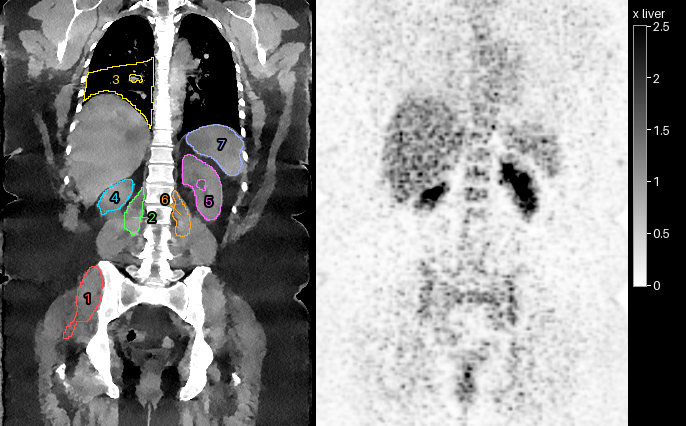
FDG PET/CT, coronal view; CT on the left, PET in inverted gray scale on the right.
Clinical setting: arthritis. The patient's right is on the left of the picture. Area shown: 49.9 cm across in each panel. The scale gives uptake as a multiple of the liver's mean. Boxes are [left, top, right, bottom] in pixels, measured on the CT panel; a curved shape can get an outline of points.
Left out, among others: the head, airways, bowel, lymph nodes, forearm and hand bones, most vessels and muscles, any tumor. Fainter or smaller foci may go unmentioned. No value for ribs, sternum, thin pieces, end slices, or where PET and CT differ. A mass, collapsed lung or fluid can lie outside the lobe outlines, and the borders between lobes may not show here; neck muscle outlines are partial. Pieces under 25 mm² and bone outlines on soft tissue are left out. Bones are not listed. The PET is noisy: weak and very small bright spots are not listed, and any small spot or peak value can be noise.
The plane lies in the back part of the trunk.
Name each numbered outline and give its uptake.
1: right gluteus medius, about 0.3 x liver
2: right psoas muscle, about 0.2 x liver
3: lower lobe of the right lung, about 0.4 x liver
4: right kidney, above the display maximum of 2.5 x liver
5: left kidney, about 2.5 x liver
6: left psoas muscle, about 0.2 x liver
7: spleen, about 0.9 x liver
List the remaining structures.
Liver: [71, 94, 147, 204]; here 1.1 times the whole liver's mean
Lower lobe of the left lung: [182, 85, 239, 134]; about 0.4 x liver
Middle lobe of the right lung: [89, 69, 99, 71]
Upper lobe of the left lung: [179, 12, 237, 108]; about 0.3 x liver
Upper lobe of the right lung: [89, 14, 153, 68]; about 0.3 x liver
Aorta: [170, 42, 189, 109] and [172, 120, 179, 126]; about 0.8 x liver
Pulmonary artery: [191, 62, 194, 64]
Left gluteus maximus: [224, 295, 262, 425]; about 0.2 x liver
Right gluteus maximus: [37, 292, 70, 425]; about 0.2 x liver
Left gluteus medius: [204, 274, 234, 344]; about 0.3 x liver
Right gluteus minimus: [85, 337, 88, 340]
Increased uptake in or close to the left kidney lies at [183, 180, 185, 183] and [185, 164, 219, 213]; brightest of these: peak above the display maximum of 2.5 x liver. On PET there is increased uptake at [104, 182, 128, 201], in or next to the right kidney (peak above the display maximum of 2.5 x liver).